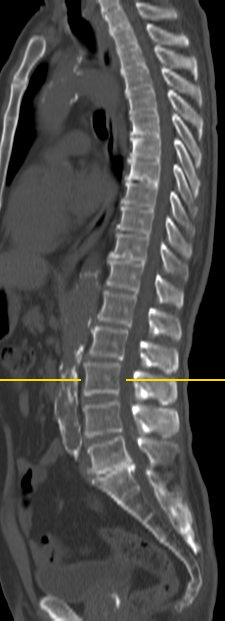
The yellow line on this side view shows where the following axial slice lies.
The line runs through the body of L3.
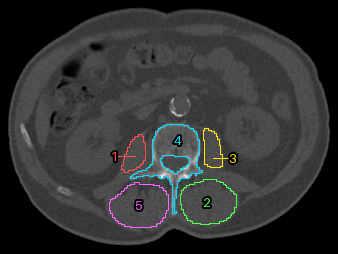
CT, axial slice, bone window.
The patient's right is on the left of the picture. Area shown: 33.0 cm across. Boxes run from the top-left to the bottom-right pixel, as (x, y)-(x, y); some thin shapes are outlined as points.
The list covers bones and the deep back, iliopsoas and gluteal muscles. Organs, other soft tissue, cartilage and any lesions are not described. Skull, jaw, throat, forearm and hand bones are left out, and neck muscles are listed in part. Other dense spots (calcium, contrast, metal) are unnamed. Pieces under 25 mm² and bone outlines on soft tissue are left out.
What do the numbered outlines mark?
1: right psoas
2: left deep back muscles
3: left psoas
4: L3 vertebra
5: right deep back muscles
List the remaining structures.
Right 11th rib: (21, 124)-(29, 146)
Right 12th rib: (58, 187)-(69, 193)